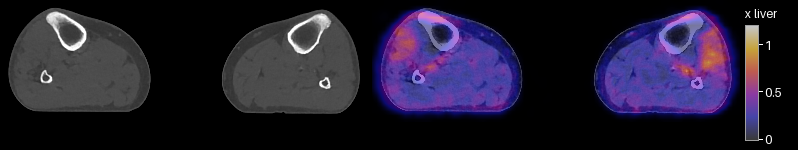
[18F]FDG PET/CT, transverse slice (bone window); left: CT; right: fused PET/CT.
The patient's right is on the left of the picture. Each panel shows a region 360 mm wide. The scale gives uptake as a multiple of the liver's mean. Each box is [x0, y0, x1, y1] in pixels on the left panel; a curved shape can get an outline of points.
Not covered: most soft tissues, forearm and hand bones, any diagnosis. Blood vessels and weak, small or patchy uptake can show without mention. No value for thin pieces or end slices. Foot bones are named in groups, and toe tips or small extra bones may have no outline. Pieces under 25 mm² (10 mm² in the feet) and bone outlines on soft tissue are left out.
The slice passes through the lower legs.
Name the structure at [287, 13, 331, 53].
Left tibia, mean uptake 0.1 times the liver's.
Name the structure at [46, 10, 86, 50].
Right tibia, mean uptake 0.2 times the liver's.
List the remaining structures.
Left fibula: [319, 76, 331, 89]
Right fibula: [40, 70, 51, 83]